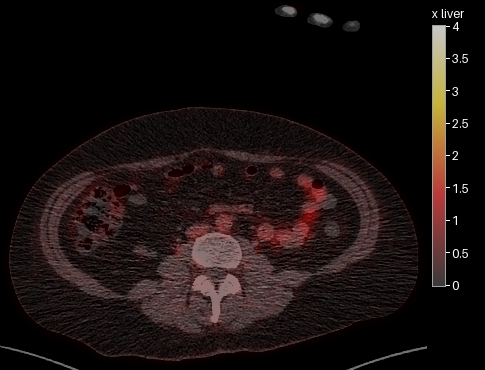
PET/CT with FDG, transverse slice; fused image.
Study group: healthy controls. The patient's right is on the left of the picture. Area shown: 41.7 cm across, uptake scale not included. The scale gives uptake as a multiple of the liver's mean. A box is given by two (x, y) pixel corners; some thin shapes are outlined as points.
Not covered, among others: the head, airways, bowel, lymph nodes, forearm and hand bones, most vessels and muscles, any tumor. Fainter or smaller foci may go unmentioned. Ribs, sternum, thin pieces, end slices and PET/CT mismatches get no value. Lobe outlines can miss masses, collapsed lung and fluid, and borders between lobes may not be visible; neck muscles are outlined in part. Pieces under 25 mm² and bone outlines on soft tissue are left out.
Abdomen.
The aorta is at (215, 214)-(232, 231), about 0.7 x liver. IVC: (187, 223)-(209, 236). Left paraspinal muscles (223, 284)-(287, 326): about 0.2 x liver. The right paraspinal muscles are at (146, 290)-(208, 329), about 0.2 x liver. Left psoas muscle (240, 239)-(270, 275): about 0.3 x liver. Right psoas muscle (160, 244)-(191, 278): about 0.3 x liver. The vertebrae (parts of two levels) are at (192, 233)-(240, 268) and (192, 275)-(205, 289) and (226, 275)-(240, 291) and outline (205, 281) (213, 286) (217, 295) (225, 281) (234, 290) (220, 298) (216, 322) (212, 320) (211, 296) (201, 292) (201, 286), about 0.3 x liver.